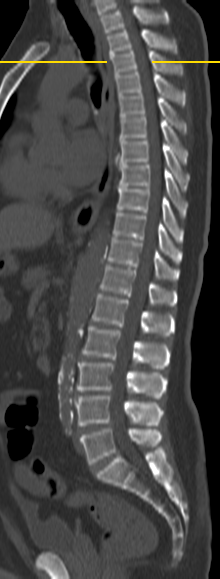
Sagittal CT along the spine; the yellow line, broken over the vertebra, marks the level of the next picture.
The line runs through the body of T3.
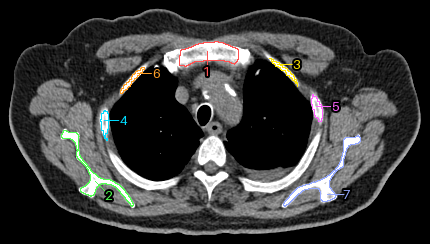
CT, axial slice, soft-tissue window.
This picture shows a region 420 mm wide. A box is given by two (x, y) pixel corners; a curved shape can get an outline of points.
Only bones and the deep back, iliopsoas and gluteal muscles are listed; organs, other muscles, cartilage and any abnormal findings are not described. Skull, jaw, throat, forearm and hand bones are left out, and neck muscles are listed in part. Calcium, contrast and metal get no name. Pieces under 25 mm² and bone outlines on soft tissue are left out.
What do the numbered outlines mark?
1: sternum
2: right scapula
3: left 2nd rib
4: right 3rd rib
5: left 3rd rib
6: right 2nd rib
7: left scapula
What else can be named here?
T3 vertebra: (198, 136)-(225, 166) and outline (197, 171) (202, 171) (208, 176) (227, 173) (227, 177) (218, 181) (211, 188) (209, 195) (206, 185) (195, 177) (194, 173)
Left 4th rib: outline (317, 134) (310, 161) (299, 177) (287, 186) (271, 192) (250, 190) (244, 186) (240, 178) (268, 184) (290, 175)
Right 4th rib: outline (111, 154) (140, 178) (152, 182) (171, 179) (176, 181) (171, 185) (153, 189) (135, 184) (121, 174) (112, 161)
Left deep back muscles: (215, 182)-(247, 206)
Right deep back muscles: (174, 181)-(205, 203)